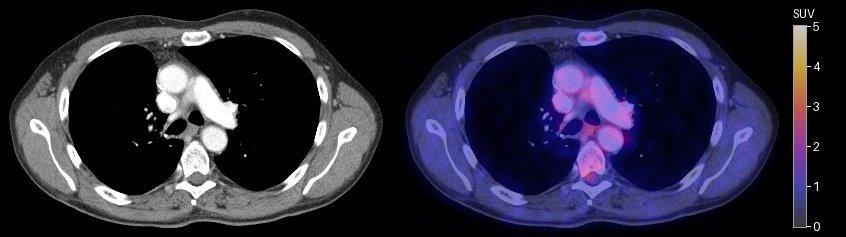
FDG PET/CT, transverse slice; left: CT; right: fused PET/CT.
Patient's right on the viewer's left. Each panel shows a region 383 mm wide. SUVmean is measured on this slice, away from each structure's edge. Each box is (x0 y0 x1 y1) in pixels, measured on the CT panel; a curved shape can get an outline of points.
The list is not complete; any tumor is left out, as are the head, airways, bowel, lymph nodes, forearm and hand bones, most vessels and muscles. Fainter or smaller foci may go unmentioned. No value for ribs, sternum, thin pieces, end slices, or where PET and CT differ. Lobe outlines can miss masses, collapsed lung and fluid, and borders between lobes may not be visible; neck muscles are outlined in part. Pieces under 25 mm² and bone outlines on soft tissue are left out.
Thoracic level.
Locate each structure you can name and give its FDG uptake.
Anatomy and uptake:
Lower lobe of the left lung: (215 115 317 189); mean SUV 0.4
Lower lobe of the right lung: (69 71 182 194); mean SUV 0.3
Upper lobe of the left lung: (180 36 319 132); mean SUV 0.3
Upper lobe of the right lung: (86 45 170 144); mean SUV 0.4
Aorta: (158 65 188 92) and (201 125 227 150); mean SUV 1.5
Pulmonary artery: (184 76 234 127); mean SUV 1.5
Left paraspinal muscles: (201 190 239 207); mean SUV 0.6
Right paraspinal muscles: (154 191 190 211); mean SUV 0.7
Left scapula: outline 351,127 355,129 352,138 339,147 325,173 304,192 308,182 321,173 334,156 339,134
Right scapula: outline 32,119 40,121 47,129 52,153 59,166 72,180 74,188 70,186 55,164 46,138 32,130 30,126
Sternum: (183 31 209 45)
Vertebra: (181 142 208 177) and (175 181 214 197); mean SUV 1.9
Right ribs: (89 42 119 60) and (60 90 68 120) and (67 145 80 167) and (177 166 180 175) and (97 187 130 204)
Left ribs: (277 39 300 55) and (317 79 327 101) and (314 122 325 144) and (281 165 307 190)